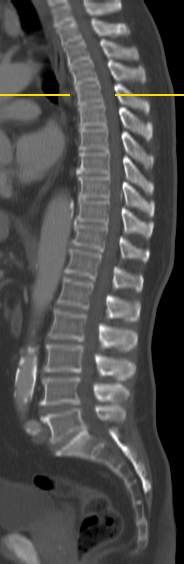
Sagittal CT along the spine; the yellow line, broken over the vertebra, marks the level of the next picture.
The slice is at T5.
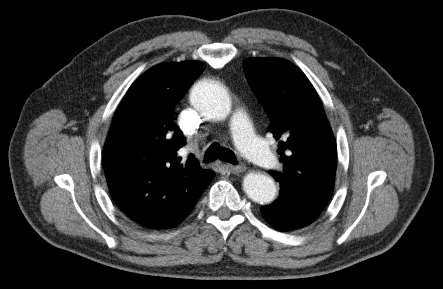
CT, axial slice, soft-tissue window.
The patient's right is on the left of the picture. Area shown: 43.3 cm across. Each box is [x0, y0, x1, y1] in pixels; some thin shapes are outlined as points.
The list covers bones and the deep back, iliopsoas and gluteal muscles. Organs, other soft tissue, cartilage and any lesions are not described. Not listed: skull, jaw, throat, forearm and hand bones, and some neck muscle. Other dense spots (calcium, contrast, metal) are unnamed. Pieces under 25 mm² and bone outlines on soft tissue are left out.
[{"structure": "T5 vertebra", "location": "[209, 181, 244, 210] and outline 240,216 244,220 235,224 225,238 213,223 206,221 208,218 230,221"}, {"structure": "left 3rd rib", "location": "outline 295,59 304,65 325,88 330,96 331,106 323,101 305,71 298,66"}, {"structure": "left 4th rib", "location": "[337, 130, 348, 170]"}, {"structure": "left 5th rib", "location": "[328, 188, 345, 220]"}, {"structure": "left 6th rib", "location": "outline 246,203 251,214 269,230 287,234 296,239 296,243 286,243 264,236 243,212"}, {"structure": "right 3rd rib", "location": "outline 140,67 142,69 128,85 114,109 103,118 112,96 124,81"}, {"structure": "right 4th rib", "location": "[91, 144, 99, 178]"}, {"structure": "right 5th rib", "location": "[97, 188, 116, 223]"}, {"structure": "sternum", "location": "[198, 43, 235, 67]"}, {"structure": "left scapula", "location": "outline 375,171 384,172 385,178 371,190 362,216 347,236 339,242 341,236 359,216 367,197 368,176"}, {"structure": "right scapula", "location": "outline 62,174 71,178 74,198 80,210 96,228 114,241 113,245 109,245 104,237 84,219 77,210 70,192 57,184 55,177"}, {"structure": "left deep back muscles", "location": "[231, 227, 265, 255]"}, {"structure": "right deep back muscles", "location": "[185, 227, 220, 253]"}]